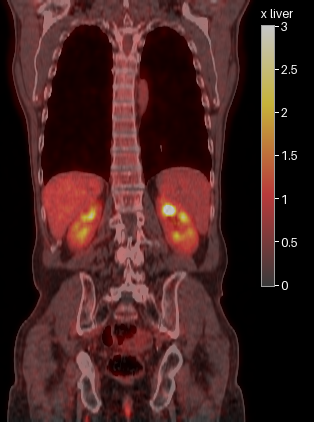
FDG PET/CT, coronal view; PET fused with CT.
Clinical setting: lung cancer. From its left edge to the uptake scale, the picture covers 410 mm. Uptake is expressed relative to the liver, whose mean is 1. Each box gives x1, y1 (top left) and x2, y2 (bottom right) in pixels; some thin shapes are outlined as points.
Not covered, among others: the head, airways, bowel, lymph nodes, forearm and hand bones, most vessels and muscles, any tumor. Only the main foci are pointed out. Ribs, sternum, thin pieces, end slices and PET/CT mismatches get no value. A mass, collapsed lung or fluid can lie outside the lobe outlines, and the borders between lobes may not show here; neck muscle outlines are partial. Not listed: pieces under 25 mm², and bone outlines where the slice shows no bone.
The plane lies in the back part of the trunk.
| Structure | Location | Uptake |
|---|---|---|
| left kidney | x1=158 y1=206 x2=195 y2=252 | mean uptake 1.8 times the liver's |
| right kidney | x1=67 y1=206 x2=101 y2=249 | mean uptake 1.6 times the liver's |
| liver | x1=44 y1=172 x2=103 y2=237 | mean uptake on this slice 1.0 times the whole liver's mean |
| left lower lobe | x1=140 y1=53 x2=210 y2=180 | mean uptake 0.2 times the liver's |
| right lower lobe | x1=42 y1=63 x2=111 y2=180 | mean uptake 0.2 times the liver's |
| left upper lobe | x1=143 y1=28 x2=191 y2=62 | mean uptake 0.2 times the liver's |
| right upper lobe | x1=55 y1=25 x2=111 y2=77 | mean uptake 0.2 times the liver's |
| spleen | x1=156 y1=169 x2=210 y2=233 | mean uptake 0.8 times the liver's |
| aorta | x1=138 y1=75 x2=150 y2=118 | - |
| left deep back muscles | x1=129 y1=0 x2=147 y2=24 and x1=145 y1=263 x2=156 y2=271 | mean uptake 0.3 times the liver's |
| right deep back muscles | x1=97 y1=259 x2=118 y2=287 and x1=104 y1=0 x2=122 y2=24 and x1=105 y1=247 x2=110 y2=252 | mean uptake 0.3 times the liver's |
| left gluteus maximus | x1=208 y1=341 x2=227 y2=390 and x1=189 y1=400 x2=214 y2=421 | mean uptake 0.2 times the liver's |
| right gluteus maximus | x1=24 y1=322 x2=60 y2=421 | mean uptake 0.3 times the liver's |
| left gluteus medius | x1=181 y1=281 x2=211 y2=346 | mean uptake 0.3 times the liver's |
| right gluteus medius | x1=50 y1=275 x2=80 y2=337 | mean uptake 0.3 times the liver's |
| left psoas | x1=145 y1=197 x2=158 y2=230 | - |
| right psoas | x1=105 y1=203 x2=110 y2=218 | - |
| left hip bone | x1=150 y1=344 x2=182 y2=412 | mean uptake 0.3 times the liver's |
| left ilium | x1=160 y1=272 x2=186 y2=337 | mean uptake 0.4 times the liver's |
| right hip bone | x1=76 y1=350 x2=101 y2=412 | mean uptake 0.2 times the liver's |
| right ilium | x1=77 y1=272 x2=94 y2=333 | mean uptake 0.4 times the liver's |
| sacrum | x1=133 y1=294 x2=160 y2=327 and x1=93 y1=294 x2=119 y2=327 and x1=113 y1=306 x2=137 y2=318 | mean uptake 0.3 times the liver's |
| left humerus | x1=210 y1=0 x2=218 y2=2 | - |
| right humerus | x1=34 y1=0 x2=45 y2=5 | - |
| left scapula | outline 184,3 187,3 192,16 205,16 207,19 207,37 210,41 216,72 218,105 214,102 216,99 216,75 206,34 203,33 200,27 185,18 183,15 | mean uptake 0.4 times the liver's |
| right scapula | outline 46,0 70,0 70,2 66,15 59,18 55,24 51,24 44,37 41,38 35,63 35,93 37,99 33,99 34,59 43,30 43,19 39,15 39,6 43,6 | mean uptake 0.4 times the liver's |
| vertebrae (parts of 17 levels) | x1=124 y1=0 x2=127 y2=8 and x1=124 y1=16 x2=132 y2=24 and x1=106 y1=22 x2=147 y2=37 and x1=116 y1=38 x2=124 y2=55 and x1=129 y1=38 x2=139 y2=55 and x1=114 y1=56 x2=136 y2=74 and x1=113 y1=72 x2=134 y2=87 and x1=113 y1=88 x2=133 y2=102 and x1=113 y1=103 x2=134 y2=118 and x1=113 y1=119 x2=135 y2=133 and x1=113 y1=134 x2=139 y2=149 and x1=111 y1=150 x2=139 y2=168 and x1=111 y1=169 x2=141 y2=190 and x1=113 y1=191 x2=142 y2=212 and x1=110 y1=213 x2=123 y2=227 and x1=136 y1=213 x2=143 y2=224 and x1=114 y1=228 x2=120 y2=243 and outline 138,228 141,228 144,237 148,241 158,241 158,246 140,243 137,262 133,262 130,255 127,255 123,262 119,262 118,250 120,247 127,246 128,238 131,238 131,246 135,246 and x1=122 y1=231 x2=124 y2=240 and x1=115 y1=250 x2=118 y2=262 and x1=138 y1=250 x2=143 y2=262 and x1=124 y1=259 x2=140 y2=280 and x1=141 y1=272 x2=145 y2=280 and x1=111 y1=278 x2=142 y2=296 | mean uptake 0.6 times the liver's |
| right ribs | x1=72 y1=19 x2=106 y2=30 and x1=60 y1=31 x2=67 y2=40 and x1=109 y1=34 x2=115 y2=46 and x1=53 y1=50 x2=60 y2=58 and x1=113 y1=53 x2=116 y2=58 and x1=48 y1=69 x2=55 y2=77 and x1=44 y1=88 x2=50 y2=99 and x1=42 y1=109 x2=47 y2=121 and x1=39 y1=134 x2=43 y2=149 and x1=38 y1=169 x2=42 y2=183 and x1=41 y1=206 x2=44 y2=221 | - |
| left ribs | outline 148,22 171,22 172,25 180,25 180,27 183,28 183,33 182,30 175,30 174,27 169,27 168,24 159,24 158,27 148,27 and x1=140 y1=38 x2=144 y2=46 and x1=188 y1=44 x2=196 y2=52 and x1=138 y1=53 x2=140 y2=62 and x1=194 y1=59 x2=200 y2=68 and x1=197 y1=78 x2=203 y2=87 and x1=202 y1=97 x2=208 y2=105 and x1=205 y1=116 x2=210 y2=127 and x1=208 y1=141 x2=213 y2=152 and x1=210 y1=169 x2=213 y2=187 and x1=211 y1=206 x2=213 y2=218 | - |
Increased uptake in or close to the left kidney lies at x1=162 y1=203 x2=175 y2=215, x1=175 y1=234 x2=177 y2=237 and x1=180 y1=213 x2=186 y2=221; highest among them: peak above 3 times the liver's mean, the top of the scale. Increased uptake in or close to the right kidney lies at x1=83 y1=213 x2=94 y2=218; peak uptake 2.8 times the liver's mean.